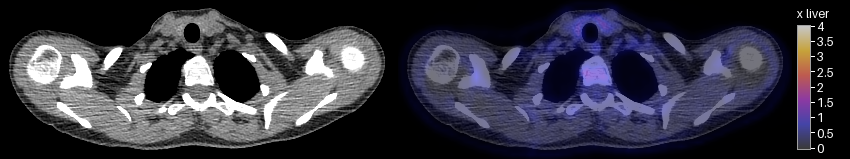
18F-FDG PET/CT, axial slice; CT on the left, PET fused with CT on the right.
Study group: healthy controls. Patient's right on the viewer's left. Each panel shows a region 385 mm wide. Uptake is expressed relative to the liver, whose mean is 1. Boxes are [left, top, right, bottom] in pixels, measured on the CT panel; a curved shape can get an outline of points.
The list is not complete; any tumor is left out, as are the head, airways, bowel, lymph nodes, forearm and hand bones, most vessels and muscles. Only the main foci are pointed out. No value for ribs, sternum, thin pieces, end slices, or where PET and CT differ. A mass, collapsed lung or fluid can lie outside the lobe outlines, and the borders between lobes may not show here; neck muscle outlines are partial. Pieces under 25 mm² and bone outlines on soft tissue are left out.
Lower neck and top of the chest.
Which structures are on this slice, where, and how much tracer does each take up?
[{"structure": "left upper lobe", "location": "[216, 52, 255, 97]", "uptake": "mean uptake 0.1 times the liver's"}, {"structure": "right upper lobe", "location": "[147, 54, 185, 97]"}, {"structure": "left thyroid lobe", "location": "[191, 18, 207, 33]"}, {"structure": "right thyroid lobe", "location": "[176, 18, 190, 35]"}, {"structure": "left deep back muscles", "location": "[203, 109, 225, 128]", "uptake": "mean uptake 0.4 times the liver's"}, {"structure": "right deep back muscles", "location": "[169, 106, 194, 128]", "uptake": "mean uptake 0.3 times the liver's"}, {"structure": "left clavicle", "location": "[266, 33, 287, 53]"}, {"structure": "right clavicle", "location": "[104, 47, 121, 68]"}, {"structure": "left humerus", "location": "[339, 43, 365, 74]", "uptake": "mean uptake 0.1 times the liver's"}, {"structure": "right humerus", "location": "[26, 45, 61, 85]", "uptake": "mean uptake 0.1 times the liver's"}, {"structure": "left scapula", "location": "[305, 48, 336, 78] and [296, 93, 337, 124] and [264, 97, 279, 126]", "uptake": "mean uptake 0.4 times the liver's"}, {"structure": "right scapula", "location": "[58, 54, 92, 89] and [56, 102, 90, 127]", "uptake": "mean uptake 0.5 times the liver's"}, {"structure": "vertebrae (parts of three levels)", "location": "[185, 55, 204, 66] and [185, 62, 213, 85] and outline 185,93 190,96 192,101 199,104 207,101 213,93 214,101 224,102 231,112 226,114 214,105 205,106 202,109 194,108 183,98 and [169, 104, 182, 114]", "uptake": "mean uptake 1.0 times the liver's"}, {"structure": "right ribs", "location": "[142, 62, 151, 72] and [135, 93, 144, 103] and [158, 105, 171, 112]"}, {"structure": "left ribs", "location": "[242, 53, 254, 61] and [260, 86, 267, 95] and [217, 92, 254, 113]"}]